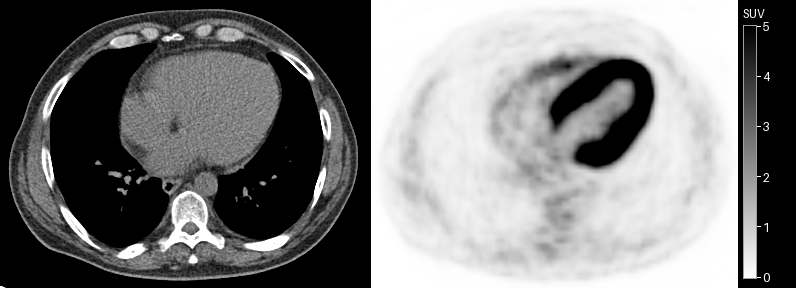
PET/CT with FDG, axial view; CT on the left, PET in inverted gray scale on the right.
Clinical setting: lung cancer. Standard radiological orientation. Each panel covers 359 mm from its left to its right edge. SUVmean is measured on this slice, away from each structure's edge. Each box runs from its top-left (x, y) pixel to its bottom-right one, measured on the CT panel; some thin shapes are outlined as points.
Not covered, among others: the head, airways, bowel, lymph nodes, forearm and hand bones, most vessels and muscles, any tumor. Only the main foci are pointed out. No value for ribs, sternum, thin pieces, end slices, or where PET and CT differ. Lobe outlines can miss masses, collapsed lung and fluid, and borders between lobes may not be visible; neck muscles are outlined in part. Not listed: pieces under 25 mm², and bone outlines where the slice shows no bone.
The slice passes through the chest.
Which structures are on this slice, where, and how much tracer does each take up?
Anatomy and uptake:
- Left lower lobe: (214, 109) to (321, 238); SUVmean about 0.5
- Right lower lobe: (51, 138) to (167, 246); SUVmean about 0.5
- Right middle lobe: (51, 44) to (155, 146); SUVmean about 0.4
- Left upper lobe: (267, 53) to (315, 126); SUVmean about 0.5
- Myocardium: outline (250, 61) (264, 62) (277, 75) (280, 86) (277, 115) (255, 151) (238, 160) (219, 161) (214, 158) (214, 153) (240, 147) (264, 120) (271, 101) (271, 82) (267, 73) (263, 69) (251, 68) (236, 75) (206, 105) (191, 112) (184, 125) (181, 110) (217, 76); over SUV 5, where the scale ends
- Left atrium: (147, 127) to (213, 174); SUVmean about 1.8
- Right atrium: (119, 87) to (176, 148); SUVmean about 1.4
- Left ventricle: (185, 69) to (270, 152); SUVmean about 3.5
- Right ventricle: (151, 50) to (250, 112); SUVmean about 2.6
- Aorta: (194, 172) to (218, 195); SUVmean about 1.1
- Left deep back muscles: (197, 244) to (246, 263); SUVmean about 0.9
- Right deep back muscles: (139, 246) to (187, 265); SUVmean about 1.2
- Sternum: (169, 34) to (179, 39)
- Vertebrae (parts of two levels): (159, 192) to (224, 251) and (190, 255) to (196, 262); SUVmean about 1.7
- Right ribs: outline (65, 76) (66, 83) (59, 92) (50, 114) (44, 120) (45, 104) (57, 82) and (42, 150) to (53, 189) and outline (62, 207) (76, 219) (76, 222) (87, 233) (90, 242) (99, 247) (99, 249) (74, 231) (65, 218) and (119, 244) to (146, 257)
- Left ribs: (282, 52) to (313, 80) and (321, 110) to (329, 140) and (311, 169) to (324, 208) and (244, 236) to (287, 249)